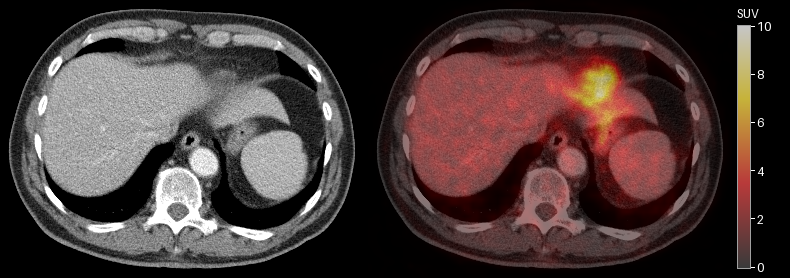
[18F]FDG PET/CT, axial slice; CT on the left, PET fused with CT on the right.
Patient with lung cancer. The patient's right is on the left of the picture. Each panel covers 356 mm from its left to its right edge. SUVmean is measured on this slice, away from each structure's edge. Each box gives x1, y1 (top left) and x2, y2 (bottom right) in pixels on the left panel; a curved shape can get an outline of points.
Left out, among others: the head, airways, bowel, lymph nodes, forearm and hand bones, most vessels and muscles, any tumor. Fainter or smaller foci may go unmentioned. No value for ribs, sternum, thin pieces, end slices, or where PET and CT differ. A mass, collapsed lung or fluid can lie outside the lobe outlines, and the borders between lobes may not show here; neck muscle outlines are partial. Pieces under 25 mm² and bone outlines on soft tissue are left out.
Lower chest and upper abdomen.
The liver is at x1=43 y1=54 x2=204 y2=194 and x1=216 y1=89 x2=284 y2=124, SUVmean about 2.1. Left lower lobe outline 216,141 224,155 229,190 248,208 270,208 298,194 310,184 323,155 320,179 313,193 287,221 266,228 231,224 213,205 213,192 224,174 219,149 214,144: SUVmean about 0.5. The right lower lobe is at outline 162,145 172,145 172,153 159,163 141,207 121,221 94,221 76,213 60,201 48,182 49,175 60,189 77,197 102,197 126,185 148,154, SUVmean about 0.7. Right middle lobe at x1=79 y1=40 x2=123 y2=54. The left upper lobe is at outline 277,52 292,60 309,78 310,84 305,84 298,77 282,73. The spleen is at x1=240 y1=131 x2=306 y2=197, SUVmean about 2.1. Stomach: x1=228 y1=117 x2=255 y2=150. The aorta is at x1=190 y1=148 x2=218 y2=176, SUVmean about 1.8. The inferior vena cava is at x1=147 y1=125 x2=176 y2=142, SUVmean about 1.8. Left deep back muscles x1=182 y1=231 x2=244 y2=254: SUVmean about 0.6. Right deep back muscles x1=110 y1=226 x2=170 y2=250: SUVmean about 0.8. Vertebra x1=144 y1=168 x2=213 y2=234: SUVmean about 1.4. Right ribs: x1=48 y1=58 x2=61 y2=74 and x1=39 y1=97 x2=46 y2=114 and x1=36 y1=135 x2=41 y2=159 and x1=45 y1=188 x2=66 y2=213 and x1=90 y1=223 x2=124 y2=231. Left ribs: x1=308 y1=66 x2=320 y2=80 and x1=324 y1=103 x2=330 y2=119 and x1=324 y1=143 x2=330 y2=165 and x1=301 y1=191 x2=320 y2=214 and x1=230 y1=226 x2=270 y2=239.